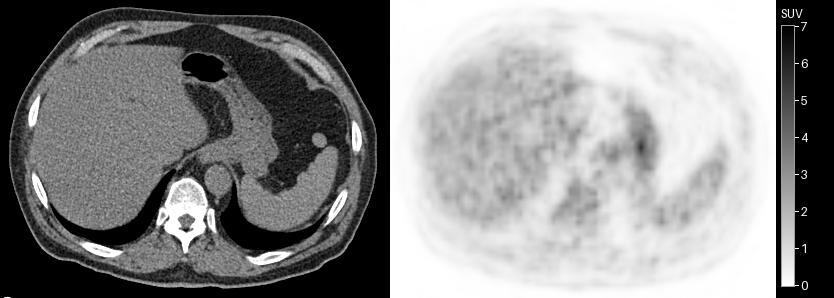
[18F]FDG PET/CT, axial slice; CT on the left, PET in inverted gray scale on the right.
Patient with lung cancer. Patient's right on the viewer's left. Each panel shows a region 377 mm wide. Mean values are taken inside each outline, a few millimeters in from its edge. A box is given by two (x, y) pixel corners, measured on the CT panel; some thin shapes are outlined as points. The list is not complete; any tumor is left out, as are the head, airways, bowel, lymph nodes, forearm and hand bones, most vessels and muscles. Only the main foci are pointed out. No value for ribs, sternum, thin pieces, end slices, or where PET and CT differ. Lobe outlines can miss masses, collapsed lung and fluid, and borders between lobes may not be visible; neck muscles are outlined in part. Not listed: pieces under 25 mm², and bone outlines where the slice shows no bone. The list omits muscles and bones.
Lower chest and upper abdomen.
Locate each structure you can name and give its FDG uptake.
Liver, (35, 45)-(209, 228), mean SUV 2.0. Lower lobe of the left lung, outline (233, 188) (240, 215) (258, 229) (291, 233) (320, 221) (319, 224) (311, 234) (286, 246) (247, 248) (230, 237) (221, 220) (232, 201), mean SUV 0.6, well below the liver. The lower lobe of the right lung is at outline (170, 172) (159, 206) (145, 229) (123, 243) (103, 243) (75, 234) (55, 214) (87, 230) (117, 229) (138, 217) (153, 190), mean SUV 0.7, well below the liver. Spleen, (241, 147)-(337, 229), mean SUV 1.8, similar to the liver. Stomach with its contents, (180, 51)-(279, 175), mean SUV 1.8; in or next to it: SUV up to 5.6 here. Aorta (204, 165)-(231, 195): mean SUV 1.4, below the liver. The IVC is at (157, 152)-(179, 164).